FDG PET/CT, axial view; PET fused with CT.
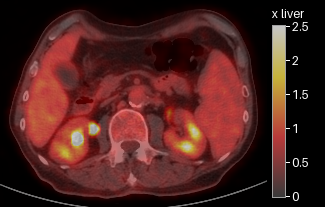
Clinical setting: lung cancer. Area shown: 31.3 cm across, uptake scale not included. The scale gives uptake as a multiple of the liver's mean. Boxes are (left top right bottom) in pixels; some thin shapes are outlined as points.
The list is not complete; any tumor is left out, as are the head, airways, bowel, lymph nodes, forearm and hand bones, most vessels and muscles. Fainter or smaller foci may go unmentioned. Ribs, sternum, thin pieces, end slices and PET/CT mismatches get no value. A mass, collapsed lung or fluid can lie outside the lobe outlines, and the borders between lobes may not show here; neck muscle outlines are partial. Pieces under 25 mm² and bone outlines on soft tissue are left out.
Abdominal level.
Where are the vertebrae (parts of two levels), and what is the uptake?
At (100 110 166 166) and (136 154 141 159) and (118 156 123 161) and (128 175 135 182); mean uptake 0.8 times the liver's.
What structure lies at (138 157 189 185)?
Left deep back muscles, mean uptake 0.4 times the liver's.
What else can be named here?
Right ribs: (30 63 36 75) and (23 91 27 100) and (20 119 24 129) and (38 155 46 164)
Right psoas: (97 120 107 150)
Inferior vena cava: (101 98 111 105)
Liver: (26 29 80 146); mean uptake on this slice 1.0 times the whole liver's mean
Pancreas: (97 75 116 97); mean uptake 0.6 times the liver's
Left psoas: (148 115 161 144)
Left ribs: (242 86 248 96) and (243 111 248 121) and (219 153 229 161) and (196 161 202 164)
Right kidney: (49 117 89 163); mean uptake 1.2 times the liver's
Left kidney: (163 110 206 157); mean uptake 1.4 times the liver's
Right deep back muscles: (70 163 126 188); mean uptake 0.4 times the liver's
Gallbladder: (51 61 78 88); mean uptake 0.4 times the liver's
Spleen: (194 50 242 155); mean uptake 0.8 times the liver's
Aorta: (128 88 146 105); mean uptake 0.8 times the liver's
Increased uptake in or close to the left kidney lies at (182 143 191 150) and (191 127 197 135); brightest of these: peak over 2.5 x liver, where the scale ends. Increased uptake in or close to the right kidney lies at (72 131 83 145) and (90 124 98 133); highest among them: peak over 2.5 x liver, where the scale ends.